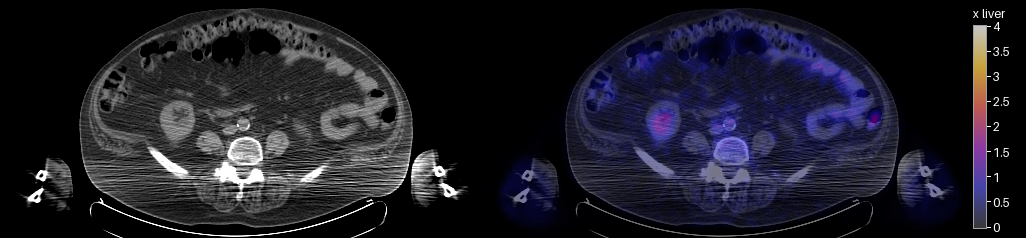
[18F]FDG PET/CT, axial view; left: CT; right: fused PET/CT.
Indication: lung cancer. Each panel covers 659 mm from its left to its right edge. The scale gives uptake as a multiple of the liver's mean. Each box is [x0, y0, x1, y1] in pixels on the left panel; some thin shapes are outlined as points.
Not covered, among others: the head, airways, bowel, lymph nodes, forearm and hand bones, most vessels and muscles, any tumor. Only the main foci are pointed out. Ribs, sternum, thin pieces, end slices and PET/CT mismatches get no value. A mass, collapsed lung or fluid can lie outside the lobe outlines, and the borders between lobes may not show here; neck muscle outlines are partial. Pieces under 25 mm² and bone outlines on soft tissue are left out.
Lower abdomen, at the iliac crests.
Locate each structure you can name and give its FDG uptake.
[{"structure": "left kidney", "location": "[294, 124, 307, 133]"}, {"structure": "right kidney", "location": "[159, 100, 194, 143]", "uptake": "mean uptake 0.9 times the liver's"}, {"structure": "aorta", "location": "[237, 118, 249, 130]"}, {"structure": "inferior vena cava", "location": "[223, 124, 236, 133]"}, {"structure": "left deep back muscles", "location": "[245, 178, 290, 212]", "uptake": "mean uptake 0.3 times the liver's"}, {"structure": "right deep back muscles", "location": "[195, 177, 234, 210]", "uptake": "mean uptake 0.3 times the liver's"}, {"structure": "left psoas", "location": "[267, 132, 287, 156]", "uptake": "mean uptake 0.3 times the liver's"}, {"structure": "right psoas", "location": "[197, 132, 221, 154]", "uptake": "mean uptake 0.4 times the liver's"}, {"structure": "left ilium", "location": "[301, 166, 326, 181]"}, {"structure": "right ilium", "location": "outline 150,148 187,173 180,177 168,170 153,156"}, {"structure": "vertebrae (parts of two levels)", "location": "[228, 137, 262, 164] and [216, 164, 229, 179] and outline 230,170 234,171 235,176 239,180 246,180 253,172 256,172 261,179 250,182 245,181 240,188 239,183 226,178 222,179 229,175 227,172 and [254, 170, 262, 179] and [237, 192, 242, 199]", "uptake": "mean uptake 0.8 times the liver's"}]